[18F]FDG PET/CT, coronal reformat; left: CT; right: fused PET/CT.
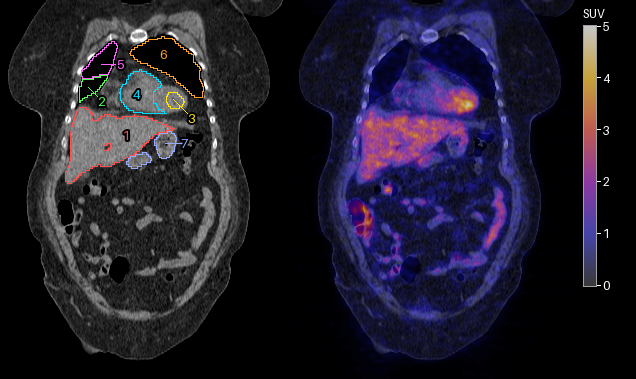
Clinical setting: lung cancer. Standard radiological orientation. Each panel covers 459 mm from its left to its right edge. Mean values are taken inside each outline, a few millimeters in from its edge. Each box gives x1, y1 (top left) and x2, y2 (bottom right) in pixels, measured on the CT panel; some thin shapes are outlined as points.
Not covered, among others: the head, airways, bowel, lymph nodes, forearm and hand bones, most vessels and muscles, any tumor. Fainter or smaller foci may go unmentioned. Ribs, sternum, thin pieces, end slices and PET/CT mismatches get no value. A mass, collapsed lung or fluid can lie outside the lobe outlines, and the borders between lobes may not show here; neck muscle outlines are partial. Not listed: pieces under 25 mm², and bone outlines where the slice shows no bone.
The plane lies in the front part of the trunk.
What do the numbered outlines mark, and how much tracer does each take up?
1: liver, SUVmean 2.4
2: right middle lobe, SUVmean 0.5
3: left ventricle, SUVmean 3.5
4: right ventricle, SUVmean 1.1
5: right upper lobe, SUVmean 0.4
6: left upper lobe, SUVmean 0.4
7: stomach, SUVmean 1.3
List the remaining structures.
Gallbladder: x1=81 y1=173 x2=87 y2=177
Myocardium: x1=154 y1=84 x2=188 y2=113; SUVmean 2.2
Sternum: x1=131 y1=30 x2=146 y2=42
Right ribs: x1=107 y1=36 x2=110 y2=40 and x1=88 y1=54 x2=92 y2=61 and x1=78 y1=68 x2=81 y2=74 and x1=74 y1=84 x2=77 y2=93 and x1=71 y1=101 x2=74 y2=108 and x1=65 y1=116 x2=69 y2=123 and x1=62 y1=137 x2=66 y2=147
Left ribs: x1=167 y1=32 x2=178 y2=40 and x1=189 y1=49 x2=196 y2=55 and x1=198 y1=62 x2=203 y2=68 and x1=204 y1=81 x2=207 y2=89 and x1=206 y1=99 x2=210 y2=106 and x1=209 y1=116 x2=213 y2=123 and x1=213 y1=139 x2=216 y2=149